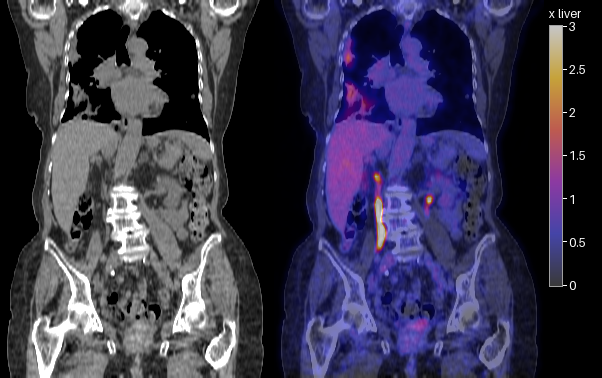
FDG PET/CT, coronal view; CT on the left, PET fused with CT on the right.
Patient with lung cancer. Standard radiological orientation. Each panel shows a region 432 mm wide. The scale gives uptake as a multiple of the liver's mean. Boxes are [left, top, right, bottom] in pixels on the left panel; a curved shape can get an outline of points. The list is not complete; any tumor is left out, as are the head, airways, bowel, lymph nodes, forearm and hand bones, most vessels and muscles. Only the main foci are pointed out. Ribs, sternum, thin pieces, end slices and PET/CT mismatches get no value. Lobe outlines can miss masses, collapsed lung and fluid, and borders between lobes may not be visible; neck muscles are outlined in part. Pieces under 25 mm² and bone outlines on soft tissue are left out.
The plane lies in the middle of the trunk.
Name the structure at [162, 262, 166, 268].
Left iliac artery.
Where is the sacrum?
At [123, 256, 140, 261].
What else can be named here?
Left gluteus medius: [208, 244, 235, 318]; mean uptake 0.3 times the liver's
Pulmonary artery: [134, 59, 149, 68] and [102, 69, 119, 77]; mean uptake 0.7 times the liver's
Left humerus: [209, 0, 237, 15]; mean uptake 0.3 times the liver's
Left kidney: [157, 178, 181, 205]
Left external iliac artery: [175, 278, 179, 290]
Right iliac vein: [106, 250, 118, 268]
Right gluteus medius: [34, 253, 58, 318]; mean uptake 0.4 times the liver's
Right gluteus minimus: [54, 269, 70, 315]; mean uptake 0.4 times the liver's
Right external iliac vein: [94, 281, 102, 293]
Left ribs: [145, 3, 147, 8] and [164, 9, 174, 18] and [186, 28, 192, 33] and [195, 41, 199, 46] and [198, 53, 201, 61] and [198, 66, 201, 74] and [199, 81, 201, 90] and [199, 94, 201, 102] and [203, 116, 207, 124] and [211, 141, 213, 152] and [214, 172, 215, 180]
Right ilium and acetabulum: outline 45,241 53,241 63,258 68,262 68,265 87,278 89,296 102,330 86,330 88,316 84,315 83,311 70,311 68,308 68,303 72,296 69,278 57,259 48,249 45,249; mean uptake 0.4 times the liver's
Left adrenal gland: [139, 153, 147, 165]
Right inferior pubic (ischiopubic) ramus and ischium: [108, 341, 115, 352]
Right iliac artery: [100, 253, 105, 265] and [93, 275, 99, 283]
Right scapula: [66, 0, 71, 5]
Left atrium: [112, 78, 154, 111]; mean uptake 0.7 times the liver's
Liver: [51, 122, 110, 233]; here 1.1 times the whole liver's mean
Right ribs: [93, 3, 106, 15] and [76, 22, 82, 27] and [70, 31, 72, 36] and [65, 44, 68, 49] and [65, 56, 67, 65] and [66, 72, 69, 83] and [65, 91, 68, 99] and [60, 109, 64, 118] and [52, 134, 55, 143] and [49, 162, 50, 171]
Right iliopsoas: [67, 231, 101, 277]; mean uptake 0.3 times the liver's
Aorta: [112, 119, 141, 177] and [128, 37, 147, 52]; mean uptake 0.8 times the liver's
Pancreas: [158, 147, 181, 168]; mean uptake 0.6 times the liver's
Left inferior pubic (ischiopubic) ramus and ischium: [160, 341, 168, 355]
Vertebrae (parts of five levels): [125, 0, 140, 5] and [125, 3, 141, 18] and [109, 194, 132, 211] and [112, 212, 139, 233] and [119, 231, 147, 252]; mean uptake 0.6 times the liver's
Left lower lobe: [145, 91, 208, 140]; mean uptake 0.2 times the liver's
Stomach: [147, 137, 158, 146]
Right femur: [32, 309, 89, 377]; mean uptake 0.3 times the liver's
Inferior vena cava: [101, 128, 117, 158]
Left clavicle: [180, 0, 184, 2]
Left femur: [205, 322, 235, 371] and [185, 306, 205, 327]; mean uptake 0.2 times the liver's
Left iliopsoas: outline 144,206 154,212 154,215 161,222 164,222 168,230 171,231 179,250 181,266 192,250 199,250 199,261 190,274 179,277 175,269 170,268 167,262 164,261 153,240 149,225 145,221 143,215; mean uptake 0.3 times the liver's
Right clavicle: [79, 0, 86, 5]
Right humerus: [30, 0, 55, 18]; mean uptake 0.3 times the liver's
Spleen: outline 159,131 190,131 191,134 196,134 197,137 203,137 204,143 207,144 210,150 210,158 205,158 204,161 198,155 194,155 192,147 186,146 182,140 178,140 177,136 155,136; mean uptake 0.5 times the liver's
Myocardium: [150, 94, 166, 115]
Left scapula: [211, 12, 214, 15]
Left upper lobe: [138, 12, 197, 93]; mean uptake 0.2 times the liver's
Left iliac vein: outline 150,250 153,250 158,261 161,262 162,268 171,278 173,290 169,290 163,278 158,274 157,269 151,265; mean uptake 0.7 times the liver's
Left gluteus minimus: [200, 272, 215, 315]
Left ilium and acetabulum: outline 211,234 221,234 221,240 219,243 215,243 207,253 205,265 201,272 199,293 204,303 203,311 193,311 192,315 187,316 188,324 190,325 189,330 173,330 183,299 183,278 199,268 202,247 205,246; mean uptake 0.4 times the liver's
There is a focus of increased uptake in the chest, right of the midline (peak uptake 1.8 times the liver's mean), at [72, 53, 76, 61]. A focus of increased uptake lies in the chest, right of the midline, at [73, 84, 80, 99]; peak uptake 1.6 times the liver's mean. There is a focus of increased uptake in the chest, right of the midline (peak uptake 1.5 times the liver's mean), at [88, 100, 92, 105].
Further areas of uptake in the abdomen or pelvis: [101, 197, 111, 249], [153, 197, 157, 202] and [101, 175, 105, 180]; highest among them: peak above 3 times the liver's mean, the top of the scale.